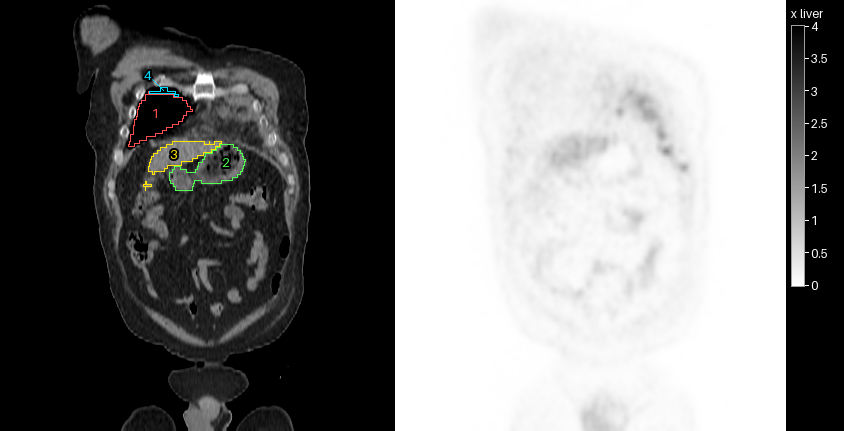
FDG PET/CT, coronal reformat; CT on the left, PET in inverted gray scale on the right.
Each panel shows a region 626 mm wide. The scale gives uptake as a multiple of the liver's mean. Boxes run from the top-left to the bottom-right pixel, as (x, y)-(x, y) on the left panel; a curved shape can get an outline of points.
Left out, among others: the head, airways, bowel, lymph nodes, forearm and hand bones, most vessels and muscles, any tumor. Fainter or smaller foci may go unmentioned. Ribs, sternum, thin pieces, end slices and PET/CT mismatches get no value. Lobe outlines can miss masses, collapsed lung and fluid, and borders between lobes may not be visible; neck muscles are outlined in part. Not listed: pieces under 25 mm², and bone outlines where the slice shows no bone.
The plane lies in the front part of the trunk.
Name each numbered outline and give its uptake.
1: right middle lobe, mean uptake 0.2 times the liver's
2: stomach, mean uptake 0.2 times the liver's
3: liver, here 0.9 times the whole liver's mean
4: right upper lobe
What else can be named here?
Sternum: (193, 72)-(215, 99)
Right ribs: (137, 91)-(144, 99) and (129, 106)-(135, 118) and (121, 128)-(128, 133)
Left ribs: (254, 100)-(259, 108) and (273, 134)-(275, 140)
A focus of increased uptake lies in the chest, left of the midline, at (244, 100)-(248, 105); peak uptake 1.5 times the liver's mean.